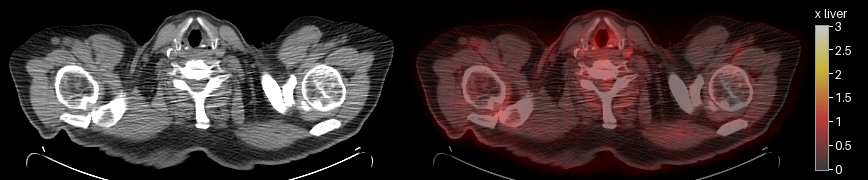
18F-FDG PET/CT, axial slice; CT on the left, PET fused with CT on the right.
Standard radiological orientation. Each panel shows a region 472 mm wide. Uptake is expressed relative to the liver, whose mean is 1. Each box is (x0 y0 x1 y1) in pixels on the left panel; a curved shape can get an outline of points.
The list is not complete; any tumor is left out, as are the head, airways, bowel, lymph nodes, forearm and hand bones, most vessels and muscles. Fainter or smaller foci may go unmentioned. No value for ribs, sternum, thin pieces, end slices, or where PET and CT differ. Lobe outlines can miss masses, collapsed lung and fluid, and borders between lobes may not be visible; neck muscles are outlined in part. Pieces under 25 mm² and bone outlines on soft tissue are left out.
Level of the lower cervical spine.
[{"structure": "left deep back muscles (part)", "location": "(207 94 228 122)", "uptake": "mean uptake 0.5 times the liver's"}, {"structure": "right deep back muscles (part)", "location": "(166 93 190 119)", "uptake": "mean uptake 0.4 times the liver's"}, {"structure": "left clavicle", "location": "(264 76 290 113)", "uptake": "mean uptake 0.1 times the liver's"}, {"structure": "right clavicle", "location": "(92 99 125 124)", "uptake": "mean uptake 0.5 times the liver's"}, {"structure": "left humerus", "location": "(302 65 345 111)", "uptake": "mean uptake 0.3 times the liver's"}, {"structure": "right humerus", "location": "(55 65 98 111)", "uptake": "mean uptake 0.4 times the liver's"}, {"structure": "left scapula", "location": "outline 292,77 296,82 292,89 292,98 296,103 304,100 312,110 291,108 285,102 281,90 and (311 119 339 134)"}, {"structure": "right scapula", "location": "(61 105 94 126)", "uptake": "mean uptake 0.4 times the liver's"}, {"structure": "cervical vertebrae (parts of two levels)", "location": "(170 60 218 78) and outline 227,74 229,76 211,88 204,98 202,107 205,123 203,127 199,127 195,99 188,89 176,86 174,81 180,80 191,92 200,93 212,78", "uptake": "mean uptake 0.7 times the liver's"}]